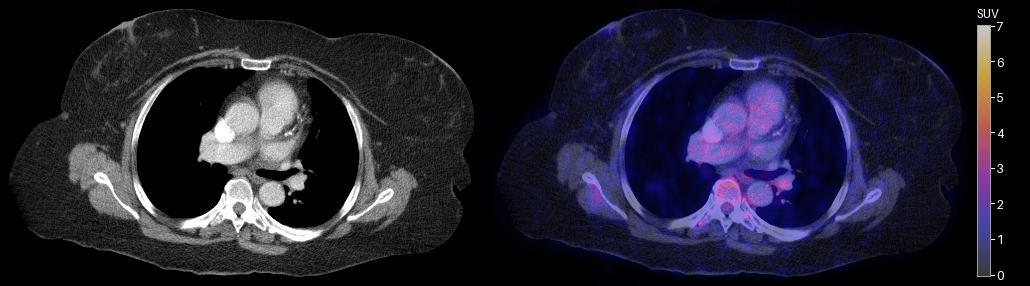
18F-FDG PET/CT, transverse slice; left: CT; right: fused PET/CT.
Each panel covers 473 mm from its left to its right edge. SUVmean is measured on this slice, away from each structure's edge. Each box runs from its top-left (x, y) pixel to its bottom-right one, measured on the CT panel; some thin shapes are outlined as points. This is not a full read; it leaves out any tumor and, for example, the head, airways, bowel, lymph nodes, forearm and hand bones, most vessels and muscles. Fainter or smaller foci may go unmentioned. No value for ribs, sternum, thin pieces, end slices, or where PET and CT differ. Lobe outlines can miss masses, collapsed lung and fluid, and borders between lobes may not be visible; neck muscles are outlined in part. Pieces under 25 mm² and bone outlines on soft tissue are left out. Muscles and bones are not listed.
The slice passes through the chest.
| Structure | Location | Uptake |
|---|---|---|
| lower lobe of the left lung | (269, 188) to (342, 227) | mean SUV 0.9 |
| lower lobe of the right lung | (146, 171) to (229, 217) | mean SUV 0.7 |
| upper lobe of the left lung | (298, 79) to (357, 201) | mean SUV 0.6 |
| upper lobe of the right lung | (138, 68) to (252, 186) | mean SUV 0.5 |
| aorta | (226, 102) to (258, 132) and (259, 181) to (285, 206) | mean SUV 1.8 |
| pulmonary trunk | (256, 82) to (298, 135) | mean SUV 2.0 |
| pulmonary artery | (204, 141) to (251, 163) and (293, 178) to (303, 189) | mean SUV 2.1 |